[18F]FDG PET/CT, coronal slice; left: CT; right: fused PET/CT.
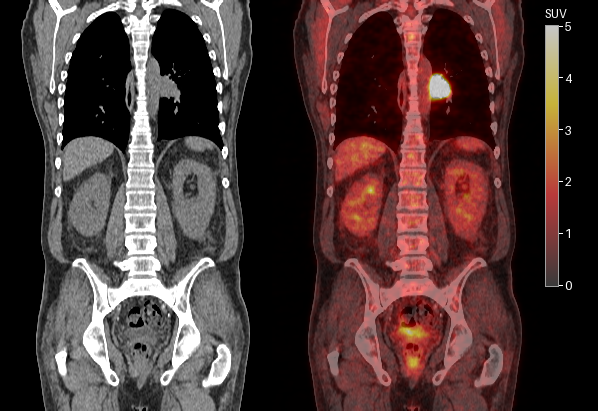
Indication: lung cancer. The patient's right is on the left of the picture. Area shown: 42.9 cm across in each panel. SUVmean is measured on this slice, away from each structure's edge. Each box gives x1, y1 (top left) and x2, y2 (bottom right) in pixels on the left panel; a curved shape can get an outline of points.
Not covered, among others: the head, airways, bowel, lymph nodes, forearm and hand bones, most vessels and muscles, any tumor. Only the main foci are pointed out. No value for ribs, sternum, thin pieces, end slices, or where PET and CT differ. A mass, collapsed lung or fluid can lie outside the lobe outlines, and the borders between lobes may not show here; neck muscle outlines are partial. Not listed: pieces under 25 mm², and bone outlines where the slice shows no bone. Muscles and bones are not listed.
The plane lies in the back part of the trunk.
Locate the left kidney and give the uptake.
At x1=172 y1=160 x2=214 y2=235; SUVmean about 1.7.
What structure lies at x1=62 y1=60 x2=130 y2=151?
Right lower lobe, SUVmean about 0.5.
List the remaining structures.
Aorta: x1=146 y1=58 x2=160 y2=115; SUVmean about 1.4
Spleen: x1=186 y1=137 x2=211 y2=149
Left upper lobe: x1=153 y1=9 x2=206 y2=52; SUVmean about 0.4
Right upper lobe: x1=68 y1=13 x2=128 y2=74; SUVmean about 0.5
Right kidney: x1=69 y1=173 x2=109 y2=235; SUVmean about 2.0
Liver: x1=62 y1=137 x2=113 y2=179; SUVmean about 2.0
Left lower lobe: x1=151 y1=47 x2=221 y2=147; SUVmean about 0.5
A focus of increased uptake lies in the chest, left of the midline, next to the left lower lobe and the aorta, at x1=157 y1=73 x2=178 y2=100; peak over SUV 5, where the scale ends.
There is increased uptake at x1=134 y1=330 x2=139 y2=333 (peak SUV 4.7 in this picture).